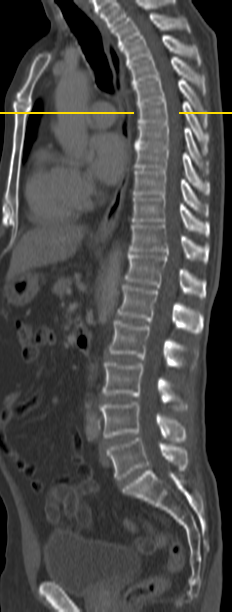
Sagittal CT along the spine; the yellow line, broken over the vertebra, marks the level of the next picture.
The line runs through the body of T6.
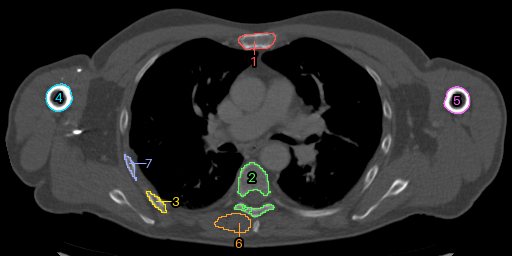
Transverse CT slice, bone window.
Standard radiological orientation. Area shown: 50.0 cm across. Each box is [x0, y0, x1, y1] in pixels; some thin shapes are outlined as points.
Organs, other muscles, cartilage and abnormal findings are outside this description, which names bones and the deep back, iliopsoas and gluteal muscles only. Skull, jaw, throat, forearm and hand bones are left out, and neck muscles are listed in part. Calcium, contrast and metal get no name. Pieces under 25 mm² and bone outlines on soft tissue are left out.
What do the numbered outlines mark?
1: sternum
2: T6 vertebra
3: right 6th rib
4: right humerus
5: left humerus
6: right deep back muscles
7: right 5th rib
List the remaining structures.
Part of T5: [254, 221, 259, 230]
Left 3rd rib: [366, 67, 380, 86]
Left 4th rib: [383, 102, 390, 118]
Left 5th rib: [381, 134, 390, 153]
Left 6th rib: [361, 165, 377, 192]
Left 7th rib: [297, 210, 336, 216]
Right 3rd rib: [135, 56, 157, 81]
Right 4th rib: [120, 110, 126, 132]
Left scapula: outline 399,177 408,179 401,191 386,196 364,217 353,218 354,215 364,213 373,205
Right scapula: outline 113,188 118,188 135,209 139,209 153,222 146,222 137,211 127,204 114,201 109,195 109,191
Left deep back muscles: [261, 213, 299, 232]